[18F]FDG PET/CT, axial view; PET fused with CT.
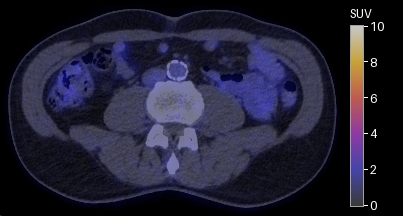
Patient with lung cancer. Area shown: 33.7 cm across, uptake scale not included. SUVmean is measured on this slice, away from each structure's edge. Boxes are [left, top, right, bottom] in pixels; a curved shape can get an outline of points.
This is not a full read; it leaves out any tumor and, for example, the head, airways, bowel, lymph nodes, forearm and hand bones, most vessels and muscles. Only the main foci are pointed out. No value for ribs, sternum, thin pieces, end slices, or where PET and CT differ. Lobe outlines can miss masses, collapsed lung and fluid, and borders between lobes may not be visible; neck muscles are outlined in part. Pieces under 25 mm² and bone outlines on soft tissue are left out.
Abdominal level.
Outlined structures:
- Aorta: [166, 62, 185, 78]; mean SUV 1.4
- IVC: [143, 68, 165, 84]; mean SUV 1.3
- Left paraspinal muscles: [181, 140, 244, 185]; mean SUV 0.5
- Right paraspinal muscles: [102, 144, 164, 183]; mean SUV 0.5
- Left psoas muscle: [202, 86, 241, 129]; mean SUV 0.5
- Right psoas muscle: [105, 86, 145, 130]; mean SUV 0.5
- Vertebrae (parts of two levels): [147, 82, 203, 123] and [146, 124, 162, 145] and [184, 128, 197, 149] and [153, 134, 167, 147] and [178, 135, 191, 147] and [167, 156, 178, 173]